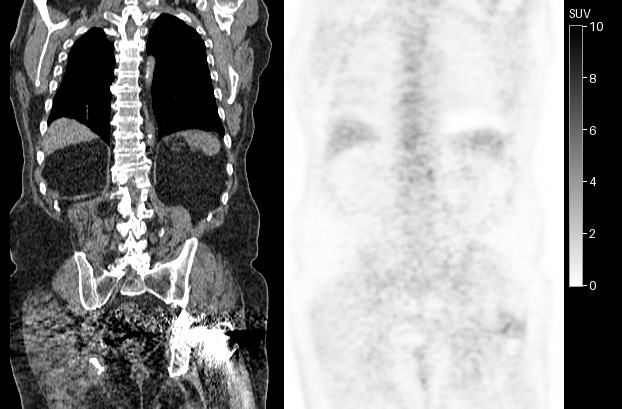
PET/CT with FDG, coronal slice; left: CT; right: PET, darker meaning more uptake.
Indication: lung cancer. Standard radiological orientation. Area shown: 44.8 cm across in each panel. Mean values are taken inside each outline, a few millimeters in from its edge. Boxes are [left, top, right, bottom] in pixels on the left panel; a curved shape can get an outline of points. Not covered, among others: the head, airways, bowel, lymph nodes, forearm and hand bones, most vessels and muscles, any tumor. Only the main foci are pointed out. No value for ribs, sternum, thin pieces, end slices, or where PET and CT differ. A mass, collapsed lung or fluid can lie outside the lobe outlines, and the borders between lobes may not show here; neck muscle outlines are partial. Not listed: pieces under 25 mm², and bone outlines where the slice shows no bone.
The plane lies in the back part of the trunk.
| Structure | Location | Uptake |
|---|---|---|
| liver | [42, 118, 95, 153] | SUVmean about 2.3 |
| left lower lobe | [147, 43, 223, 138] | SUVmean about 0.4 |
| right lower lobe | [48, 54, 114, 143] | SUVmean about 0.7 |
| left upper lobe | [147, 15, 205, 57] | SUVmean about 0.6 |
| right upper lobe | [68, 28, 113, 55] | SUVmean about 0.6 |
| spleen | [179, 131, 219, 155] and [176, 148, 179, 151] | SUVmean about 2.4 |
| aorta | [146, 56, 155, 87] and [147, 122, 153, 145] | - |
| left deep back muscles | [147, 235, 165, 250] and [139, 0, 146, 3] | - |
| right deep back muscles | [75, 208, 119, 265] and [105, 0, 121, 12] | SUVmean about 0.9 |
| right gluteus maximus | [23, 289, 85, 408] | SUVmean about 0.8 |
| left gluteus medius | [191, 244, 234, 314] | SUVmean about 0.8 |
| right gluteus medius | [56, 257, 77, 303] | SUVmean about 0.9 |
| left psoas | [153, 197, 158, 203] | - |
| left hip bone | [168, 310, 206, 376] | SUVmean about 1.3 |
| left ilium | [168, 236, 196, 307] | SUVmean about 1.5 |
| right ilium | [74, 251, 97, 309] | SUVmean about 1.4 |
| right ischium | outline 92,356 96,358 97,363 100,367 104,368 100,371 99,374 93,364 89,361 89,358 91,358 | - |
| sacrum | [120, 263, 173, 303] and [95, 270, 123, 307] | SUVmean about 1.5 |
| left femur | [209, 323, 232, 363] | SUVmean about 1.4 |
| left humerus | [214, 0, 242, 14] | SUVmean about 0.6 |
| left scapula | [213, 4, 232, 33] and [228, 66, 237, 102] and [196, 0, 206, 10] | SUVmean about 1.0 |
| right scapula | outline 34,0 45,0 45,7 47,11 47,14 49,17 49,20 51,23 53,24 56,24 57,23 66,23 65,25 63,26 63,27 59,27 58,29 54,29 53,31 52,31 51,33 49,34 47,38 47,42 45,45 45,48 44,49 44,53 42,54 42,59 41,60 41,63 39,66 39,72 38,73 38,85 36,85 35,83 35,81 37,78 37,69 39,67 40,56 42,53 42,51 43,50 43,47 45,44 45,41 46,40 46,38 48,35 48,28 46,27 46,24 44,22 44,21 42,20 42,17 40,14 40,11 37,7 37,6 35,5 35,2 | SUVmean about 0.8 |
| vertebrae (parts of 18 levels) | [125, 0, 136, 5] and [149, 0, 157, 5] and [122, 6, 140, 16] and [105, 11, 126, 27] and [133, 11, 149, 23] and [119, 26, 140, 44] and [119, 45, 140, 59] and [117, 60, 138, 72] and [110, 75, 138, 89] and [111, 90, 139, 104] and [114, 103, 141, 119] and [112, 120, 141, 134] and [114, 135, 141, 151] and [112, 148, 149, 168] and [119, 165, 148, 187] and [110, 188, 130, 217] and [141, 189, 146, 200] and [117, 201, 122, 213] and [140, 203, 152, 219] and [137, 206, 138, 215] and [121, 212, 139, 237] and [140, 221, 146, 234] and [117, 223, 119, 230] and [160, 229, 163, 235] and outline 129,231 135,242 139,242 141,240 140,252 137,252 132,245 126,245 122,250 119,249 119,246 124,245 129,235 and [143, 240, 146, 247] and [124, 248, 146, 262] and [146, 255, 148, 260] and [117, 261, 126, 269] and [129, 261, 142, 267] | SUVmean about 2.4 |
| right ribs | [75, 28, 86, 35] and [105, 28, 116, 35] and [64, 39, 71, 48] and [114, 41, 119, 50] and [59, 53, 66, 61] and [116, 54, 118, 61] and [53, 66, 61, 76] and [50, 81, 55, 93] and [45, 99, 50, 112] and [40, 122, 46, 134] and [37, 152, 42, 164] and [112, 174, 116, 181] and [40, 182, 44, 192] and [54, 201, 58, 209] | - |
| left ribs | [150, 11, 158, 18] and [177, 13, 190, 22] and [196, 26, 204, 35] and [141, 28, 146, 35] and [204, 39, 212, 48] and [141, 41, 143, 50] and [207, 54, 212, 65] and [211, 71, 216, 80] and [215, 88, 220, 100] and [217, 107, 223, 121] and [224, 135, 229, 147] and [227, 163, 231, 173] and [222, 191, 226, 203] and [207, 212, 211, 219] | - |